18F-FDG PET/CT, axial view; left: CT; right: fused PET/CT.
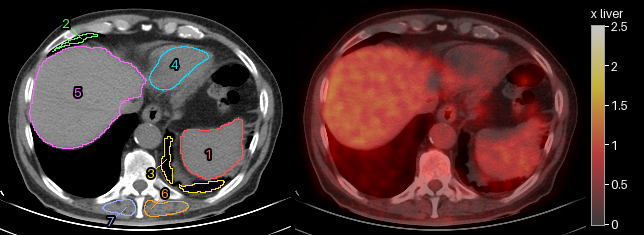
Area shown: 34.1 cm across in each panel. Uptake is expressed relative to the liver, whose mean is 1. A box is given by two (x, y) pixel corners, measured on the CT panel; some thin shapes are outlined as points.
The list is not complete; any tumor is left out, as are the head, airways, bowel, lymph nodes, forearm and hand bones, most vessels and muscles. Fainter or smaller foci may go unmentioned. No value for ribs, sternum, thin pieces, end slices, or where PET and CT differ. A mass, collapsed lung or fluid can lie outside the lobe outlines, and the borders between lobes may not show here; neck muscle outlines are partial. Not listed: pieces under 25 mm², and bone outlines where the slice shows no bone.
Lower chest and upper abdomen.
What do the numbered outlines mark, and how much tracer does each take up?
1: spleen, about 0.8 x liver
2: middle lobe of the right lung
3: lower lobe of the left lung
4: right ventricle, about 0.4 x liver
5: liver, here 1.0 times the whole liver's mean
6: left paraspinal muscles, about 0.3 x liver
7: right paraspinal muscles, about 0.4 x liver
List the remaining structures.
Lower lobe of the right lung: (32, 113)-(137, 196); about 0.5 x liver
Heart muscle: (177, 60)-(210, 93)
Aorta: (134, 122)-(161, 148); about 0.7 x liver
IVC: (120, 98)-(141, 112)
Vertebrae (parts of two levels): (116, 151)-(163, 201) and (136, 198)-(143, 217); about 0.8 x liver
Right ribs: (45, 33)-(67, 52) and (25, 79)-(32, 101) and (26, 127)-(33, 148) and outline (121, 177) (124, 180) (124, 185) (116, 196) (99, 202) (97, 198) (113, 188) and (43, 178)-(71, 201)
Left ribs: (239, 52)-(256, 74) and (260, 92)-(267, 115) and (249, 134)-(257, 153) and outline (239, 175) (242, 175) (241, 179) (230, 190) (211, 202) (206, 201) (214, 197) and (155, 179)-(180, 198)